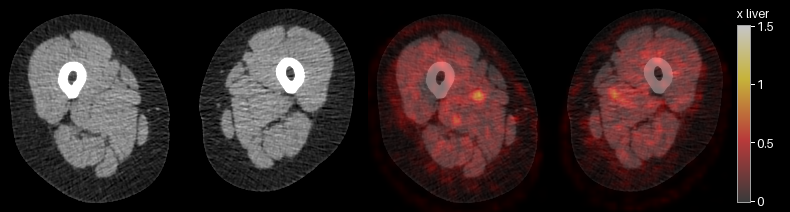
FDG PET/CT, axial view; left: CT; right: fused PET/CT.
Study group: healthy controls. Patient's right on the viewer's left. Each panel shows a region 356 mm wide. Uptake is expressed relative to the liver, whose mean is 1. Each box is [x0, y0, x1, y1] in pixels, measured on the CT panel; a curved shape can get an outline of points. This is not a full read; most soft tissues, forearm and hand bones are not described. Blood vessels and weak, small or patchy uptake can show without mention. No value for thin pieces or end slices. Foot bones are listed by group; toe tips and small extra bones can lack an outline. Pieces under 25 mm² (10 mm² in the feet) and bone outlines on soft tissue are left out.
The slice passes through the thighs.
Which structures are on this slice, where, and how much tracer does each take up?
On this slice:
- Left femur: [276, 57, 304, 93]; about 0.2 x liver
- Right femur: [58, 61, 86, 98]; about 0.2 x liver